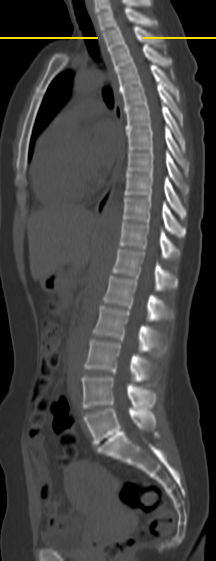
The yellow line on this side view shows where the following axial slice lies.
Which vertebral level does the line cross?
The slice is at T2.
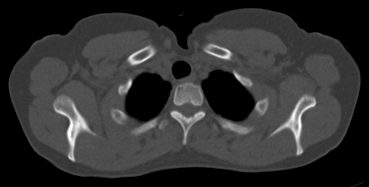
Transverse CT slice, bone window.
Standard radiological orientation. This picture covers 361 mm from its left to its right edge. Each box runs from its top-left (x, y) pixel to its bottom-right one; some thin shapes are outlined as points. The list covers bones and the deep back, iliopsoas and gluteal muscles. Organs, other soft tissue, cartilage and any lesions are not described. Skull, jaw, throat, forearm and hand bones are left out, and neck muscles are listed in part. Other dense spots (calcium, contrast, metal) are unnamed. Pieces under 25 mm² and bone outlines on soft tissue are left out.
T2 vertebra at (173, 83) to (201, 105) and outline (172, 111) (180, 112) (184, 117) (191, 117) (196, 112) (205, 114) (189, 126) (185, 142) (184, 129) (181, 123) (170, 114). The part of T3 is at (159, 120) to (166, 128). The left 1st rib is at (233, 71) to (251, 87). The left 2nd rib is at (255, 98) to (266, 114). Left 3rd rib: (217, 119) to (251, 133). Right 1st rib: (118, 78) to (131, 94). The right 2nd rib is at (112, 109) to (126, 124). The right 3rd rib is at (133, 119) to (158, 133). The left clavicle is at (203, 42) to (231, 59). The right clavicle is at (128, 44) to (156, 65). The left scapula is at outline (305, 94) (314, 97) (316, 103) (301, 116) (302, 152) (296, 154) (289, 131) (272, 134). The right scapula is at outline (60, 96) (69, 97) (87, 126) (106, 142) (103, 144) (89, 133) (81, 134) (75, 144) (74, 161) (68, 157) (66, 133) (69, 121) (53, 107). Left deep back muscles: (190, 122) to (217, 145). Right deep back muscles at (156, 122) to (181, 144).